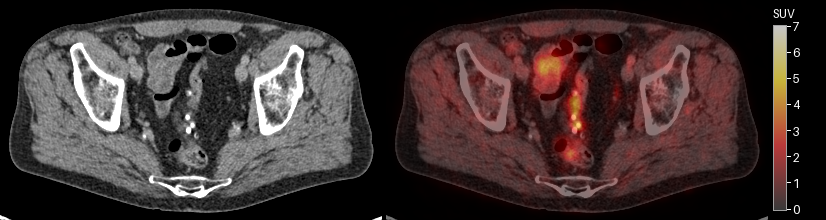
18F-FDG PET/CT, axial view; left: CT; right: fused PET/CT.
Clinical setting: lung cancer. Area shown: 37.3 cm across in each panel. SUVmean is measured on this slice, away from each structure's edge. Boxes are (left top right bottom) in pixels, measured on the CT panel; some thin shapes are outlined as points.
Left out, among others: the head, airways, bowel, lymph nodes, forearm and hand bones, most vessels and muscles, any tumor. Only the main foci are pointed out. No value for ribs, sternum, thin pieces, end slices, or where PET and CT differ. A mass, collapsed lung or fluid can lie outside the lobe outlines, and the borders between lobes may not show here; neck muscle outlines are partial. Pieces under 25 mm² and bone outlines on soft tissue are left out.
The slice passes through the pelvis.
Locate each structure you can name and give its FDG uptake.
Structures:
- Left external iliac artery: (241 54 248 63)
- Right external iliac artery: (128 55 134 63)
- Left external iliac vein: (235 63 247 80)
- Right external iliac vein: (131 63 142 79)
- Left gluteus maximus: (234 132 348 191); SUVmean 0.6
- Right gluteus maximus: (32 124 148 191); SUVmean 0.6
- Left gluteus medius: (288 63 348 143); SUVmean 0.9
- Right gluteus medius: (26 63 74 133) and (88 135 97 140); SUVmean 0.9
- Left gluteus minimus: outline 314,54 324,63 316,99 304,119 289,128 295,109 305,96 309,57; SUVmean 1.1
- Right gluteus minimus: outline 54,54 65,63 68,82 90,122 78,117 58,93 48,63; SUVmean 1.1
- Left iliopsoas: (249 32 311 74); SUVmean 1.0
- Right iliopsoas: (68 34 125 77); SUVmean 0.9
- Left ilium: (255 45 303 135); SUVmean 0.7
- Right ilium: (70 43 123 130); SUVmean 0.8
- Sacrum: (149 175 231 198); SUVmean 0.5
There is increased uptake outside the named organs at (155 62 161 71) (peak SUV 4.3 in this picture).